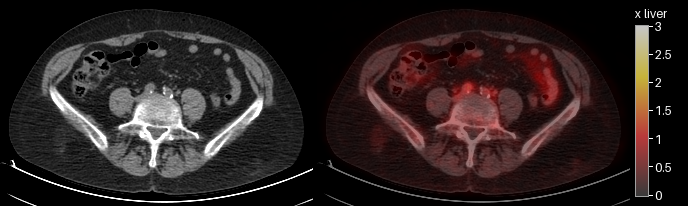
[18F]FDG PET/CT, axial slice; left: CT; right: fused PET/CT.
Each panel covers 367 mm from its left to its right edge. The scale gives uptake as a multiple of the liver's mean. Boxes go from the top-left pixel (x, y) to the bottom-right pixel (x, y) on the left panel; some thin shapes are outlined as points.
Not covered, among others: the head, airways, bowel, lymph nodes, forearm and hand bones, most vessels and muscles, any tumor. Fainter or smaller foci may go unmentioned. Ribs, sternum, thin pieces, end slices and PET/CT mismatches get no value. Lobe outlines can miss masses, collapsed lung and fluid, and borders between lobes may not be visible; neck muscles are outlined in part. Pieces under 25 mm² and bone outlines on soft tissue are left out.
Lower abdomen, at the iliac crests.
Left common iliac artery at (162, 87) to (172, 96). Right common iliac artery: (145, 83) to (154, 93). The left common iliac vein is at (151, 93) to (159, 95). Right common iliac vein at (136, 93) to (146, 100). The left deep back muscles are at (159, 148) to (202, 176), mean uptake 0.3 times the liver's. The right deep back muscles are at (107, 141) to (149, 173), mean uptake 0.3 times the liver's. Right gluteus medius at (64, 115) to (84, 132). Left psoas, (182, 90) to (204, 120), mean uptake 0.3 times the liver's. Right psoas (110, 89) to (132, 115): mean uptake 0.3 times the liver's. Left ilium outline (257, 100) (262, 102) (258, 114) (233, 132) (215, 153) (206, 154) (206, 146): mean uptake 0.4 times the liver's. The right ilium is at outline (51, 91) (56, 91) (104, 136) (104, 148) (100, 149) (82, 125) (59, 108) (51, 97), mean uptake 0.5 times the liver's. Vertebra, outline (143, 103) (167, 113) (172, 108) (177, 109) (182, 126) (197, 134) (197, 138) (164, 138) (157, 146) (155, 164) (151, 166) (151, 143) (137, 133) (119, 129) (120, 125) (134, 118) (138, 106), mean uptake 0.5 times the liver's.